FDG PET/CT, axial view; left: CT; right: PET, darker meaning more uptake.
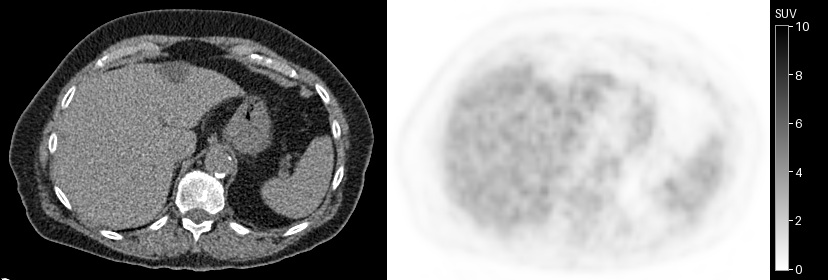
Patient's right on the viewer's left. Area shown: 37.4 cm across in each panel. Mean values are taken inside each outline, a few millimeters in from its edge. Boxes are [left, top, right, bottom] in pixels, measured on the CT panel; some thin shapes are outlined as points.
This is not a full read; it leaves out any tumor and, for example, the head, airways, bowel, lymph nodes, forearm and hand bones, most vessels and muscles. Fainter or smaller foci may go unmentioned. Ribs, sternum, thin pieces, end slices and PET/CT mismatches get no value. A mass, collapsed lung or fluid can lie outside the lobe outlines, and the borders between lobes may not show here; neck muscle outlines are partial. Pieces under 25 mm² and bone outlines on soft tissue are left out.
Abdominal level.
[{"structure": "liver", "location": "[54, 61, 244, 228]", "uptake": "SUVmean 2.5"}, {"structure": "spleen", "location": "[262, 135, 333, 217]", "uptake": "SUVmean 2.2"}, {"structure": "stomach", "location": "[225, 95, 270, 153]", "uptake": "SUVmean 1.9"}, {"structure": "aorta", "location": "[205, 149, 235, 176]", "uptake": "SUVmean 2.1"}, {"structure": "inferior vena cava", "location": "[168, 143, 192, 160]", "uptake": "SUVmean 2.4"}, {"structure": "left deep back muscles", "location": "[202, 228, 270, 257]", "uptake": "SUVmean 0.9"}, {"structure": "right deep back muscles", "location": "[128, 226, 190, 253]", "uptake": "SUVmean 0.8"}, {"structure": "vertebra", "location": "[176, 172, 224, 213] and [183, 220, 210, 240]", "uptake": "SUVmean 2.1"}, {"structure": "right ribs", "location": "[62, 86, 75, 106] and [49, 134, 56, 151] and [54, 186, 70, 208] and [149, 217, 167, 229] and [100, 231, 121, 239]"}, {"structure": "left ribs", "location": "[316, 84, 329, 100] and [333, 120, 339, 136] and [334, 166, 342, 188] and [285, 223, 307, 234] and [230, 223, 248, 233]"}]